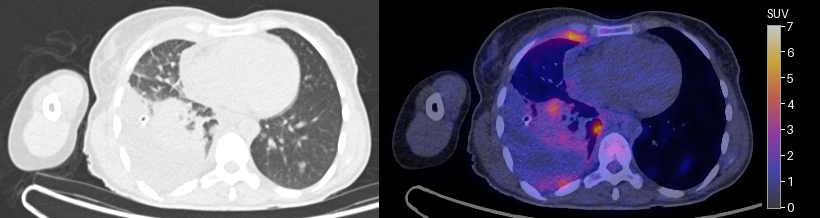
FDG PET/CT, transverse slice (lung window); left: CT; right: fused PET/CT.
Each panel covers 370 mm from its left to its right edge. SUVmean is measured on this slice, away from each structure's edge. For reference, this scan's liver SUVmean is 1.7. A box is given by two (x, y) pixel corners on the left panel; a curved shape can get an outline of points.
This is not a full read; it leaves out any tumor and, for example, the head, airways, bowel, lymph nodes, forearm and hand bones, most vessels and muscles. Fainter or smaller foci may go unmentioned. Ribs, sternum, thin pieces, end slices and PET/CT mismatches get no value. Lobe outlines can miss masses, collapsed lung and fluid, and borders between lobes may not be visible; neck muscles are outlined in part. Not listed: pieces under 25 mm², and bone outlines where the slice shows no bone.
Thoracic level.
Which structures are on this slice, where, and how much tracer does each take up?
Left lower lobe, (251, 95)-(342, 189), SUVmean 0.5, well below the liver. Right lower lobe: (175, 93)-(213, 114) and (206, 119)-(216, 134). Right middle lobe (128, 39)-(193, 116) and outline (188, 108) (190, 108) (191, 110) (192, 108) (196, 108) (196, 110) (197, 111) (199, 111) (200, 113) (201, 112) (201, 110) (204, 108) (204, 110) (202, 111) (203, 113) (210, 113) (211, 115) (213, 115) (213, 118) (214, 119) (213, 124) (211, 124) (208, 129) (205, 131) (205, 134) (206, 135) (207, 135) (208, 133) (209, 135) (213, 135) (211, 136) (211, 144) (210, 145) (210, 147) (208, 148) (208, 152) (207, 153) (207, 155) (205, 156) (205, 158) (204, 158) (205, 153) (204, 152) (204, 147) (203, 146) (205, 144) (205, 142) (204, 141) (205, 140) (204, 139) (201, 139) (203, 135) (203, 128) (205, 128) (206, 127) (206, 125) (205, 124) (204, 126) (202, 126) (202, 123) (206, 120) (207, 121) (209, 119) (209, 117) (208, 116) (207, 117) (194, 116) (193, 117) (195, 121) (195, 123) (194, 124) (194, 129) (189, 132) (189, 131) (184, 127) (184, 126) (189, 122) (187, 119) (187, 117) (189, 117) (190, 123) (186, 124) (185, 126) (188, 128) (190, 128) (192, 126) (192, 122) (194, 121) (192, 120) (193, 119) (193, 116) (195, 114) (195, 112) (194, 111) (192, 111) (190, 113) (188, 113) (187, 112): SUVmean 1.4, below the liver. Left upper lobe outline (280, 27) (296, 31) (316, 48) (328, 65) (339, 95) (320, 95) (292, 104) (300, 87) (300, 62) (285, 41) (269, 34) (268, 30): SUVmean 0.4, well below the liver. Myocardium outline (272, 44) (287, 45) (293, 51) (299, 62) (299, 86) (287, 106) (273, 114) (261, 114) (255, 107) (277, 104) (291, 89) (294, 68) (289, 56) (279, 49) (269, 52) (242, 81) (240, 89) (235, 78) (257, 53): SUVmean 0.9, below the liver. Left atrium: (231, 91)-(254, 107). The right atrium is at (185, 58)-(233, 103), SUVmean 1.0, below the liver. The left ventricle is at (241, 50)-(293, 106), SUVmean 1.0, below the liver. The right ventricle is at (209, 36)-(271, 80), SUVmean 0.9, below the liver. Aorta (238, 118)-(259, 138): SUVmean 1.2, below the liver. Left deep back muscles, (237, 184)-(271, 201), SUVmean 0.6. Right deep back muscles (192, 182)-(228, 198): SUVmean 0.7. The right humerus is at (43, 93)-(60, 120), SUVmean 0.5. Sternum at (211, 24)-(250, 35). The vertebrae (parts of two levels) are at (203, 133)-(258, 188) and (230, 189)-(234, 198), SUVmean 2.0. Right ribs: (126, 44)-(148, 69) and (115, 88)-(122, 106) and (114, 118)-(119, 135) and (121, 148)-(128, 171) and (168, 176)-(203, 195) and (138, 182)-(161, 198). Left ribs at (301, 33)-(325, 58) and (337, 81)-(344, 97) and (343, 105)-(348, 120) and (338, 133)-(344, 154) and (314, 165)-(334, 189) and (275, 187)-(300, 196).
There is a focus of increased uptake at the edge of the right lower lobe (peak SUV 5.5 in this picture), at (206, 117)-(219, 137). There is a focus of increased uptake in the chest, right of the midline, next to the right middle lobe (peak SUV 5.4 in this picture), at (172, 29)-(203, 43). Focal uptake in the chest, right of the midline, next to the right middle lobe and the right lower lobe, at (162, 99)-(177, 117): peak SUV 4.1 in this picture. Focal uptake in the chest, right of the midline, next to a right rib, at (171, 177)-(186, 188): peak SUV 3.8 in this picture. A focus of increased uptake lies in the chest, right of the midline, at (175, 132)-(184, 142); peak SUV 3.1 in this picture.